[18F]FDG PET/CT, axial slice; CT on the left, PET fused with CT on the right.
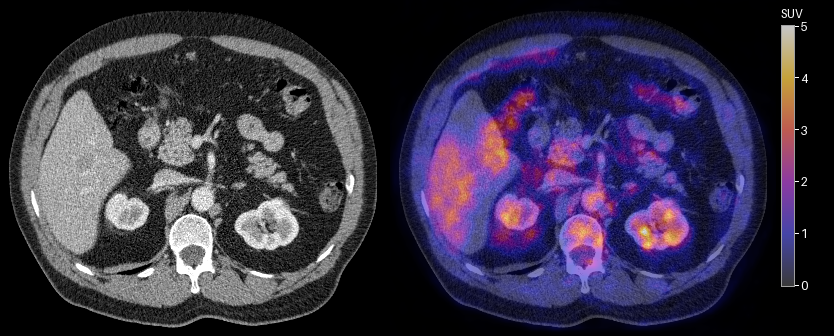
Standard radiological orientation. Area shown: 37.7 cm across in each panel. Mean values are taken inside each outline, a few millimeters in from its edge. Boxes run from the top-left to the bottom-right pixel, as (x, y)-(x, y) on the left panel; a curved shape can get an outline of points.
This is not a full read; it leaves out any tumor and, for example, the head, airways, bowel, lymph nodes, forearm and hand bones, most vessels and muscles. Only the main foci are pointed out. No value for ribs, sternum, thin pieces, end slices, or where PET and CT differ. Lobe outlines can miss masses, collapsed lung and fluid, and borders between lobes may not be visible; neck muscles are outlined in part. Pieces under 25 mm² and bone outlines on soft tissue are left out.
The slice passes through the abdomen.
| Structure | Location | Uptake |
|---|---|---|
| left adrenal gland | (232, 183)-(245, 189) | - |
| left kidney | (235, 199)-(297, 249) | SUVmean about 2.8 |
| right kidney | (106, 193)-(148, 229) | SUVmean about 2.5 |
| liver | (38, 89)-(133, 254) | SUVmean about 1.9 |
| pancreas | (158, 118)-(191, 165) and (246, 150)-(296, 195) and (240, 143)-(253, 152) | SUVmean about 1.5 |
| stomach | (158, 87)-(171, 108) | - |
| aorta | (191, 187)-(213, 211) | SUVmean about 2.5 |
| inferior vena cava | (154, 169)-(180, 185) | SUVmean about 1.8 |
| left deep back muscles | (201, 269)-(270, 302) | SUVmean about 0.6 |
| right deep back muscles | (109, 270)-(188, 303) | SUVmean about 0.8 |
| vertebrae (parts of two levels) | (169, 215)-(213, 272) and (177, 258)-(182, 272) and outline (201, 264) (204, 264) (207, 269) (197, 275) (197, 291) (192, 292) (191, 278) (185, 272) (180, 272) (180, 269) (181, 266) (190, 266) (194, 269) | SUVmean about 2.6 |
| right ribs | (32, 192)-(37, 215) and (77, 264)-(91, 274) and (140, 269)-(153, 275) | - |
| left ribs | (346, 176)-(353, 192) and (317, 246)-(331, 262) and (251, 270)-(271, 277) | - |
Increased uptake in or close to the left kidney lies at (251, 227)-(257, 235); peak over SUV 5, where the scale ends.